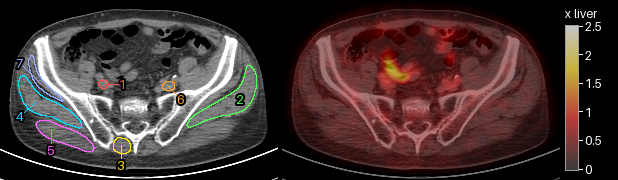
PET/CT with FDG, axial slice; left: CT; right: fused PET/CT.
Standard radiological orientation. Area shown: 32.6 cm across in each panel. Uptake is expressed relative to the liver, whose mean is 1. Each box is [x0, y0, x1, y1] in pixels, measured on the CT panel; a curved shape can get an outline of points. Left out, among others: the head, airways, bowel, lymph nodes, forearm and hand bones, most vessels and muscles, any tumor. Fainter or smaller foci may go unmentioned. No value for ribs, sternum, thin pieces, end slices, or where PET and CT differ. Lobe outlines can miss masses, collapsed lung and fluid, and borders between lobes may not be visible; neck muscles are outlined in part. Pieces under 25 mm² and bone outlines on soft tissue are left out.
Pelvic level.
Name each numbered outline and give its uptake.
1: right iliac vein
2: left gluteus medius, about 0.3 x liver
3: right paraspinal muscles, about 0.4 x liver
4: right gluteus medius, about 0.3 x liver
5: right gluteus maximus, about 0.3 x liver
6: left iliac vein
7: right gluteus minimus
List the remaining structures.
Left iliac artery: [172, 75, 178, 82]
Right iliac artery: [96, 73, 103, 79]
Left paraspinal muscles: [140, 139, 158, 154]; about 0.3 x liver
Left gluteus maximus: [170, 121, 234, 152]; about 0.3 x liver
Left gluteus minimus: outline 238,49 242,54 242,68 236,84 218,98 206,103 206,99 231,77
Left iliopsoas muscle: [178, 45, 223, 89]; about 0.3 x liver
Right iliopsoas muscle: [54, 61, 94, 92]; about 0.4 x liver
Left iliac bone: outline 226,37 237,42 229,79 195,108 175,137 164,145 160,144 156,140 158,130 174,112 179,93 204,86 216,74 225,52; about 0.4 x liver
Right iliac bone: outline 46,36 58,77 75,92 89,95 94,112 110,131 112,141 107,148 93,139 72,106 41,77 34,43; about 0.4 x liver
Sacrum: outline 172,93 178,95 173,111 161,121 157,129 138,141 135,150 131,139 124,134 117,134 109,127 96,113 89,99 94,95 109,99 110,112 117,118 122,113 122,101 137,99 146,103 146,114 152,117 159,109 157,99; about 0.5 x liver